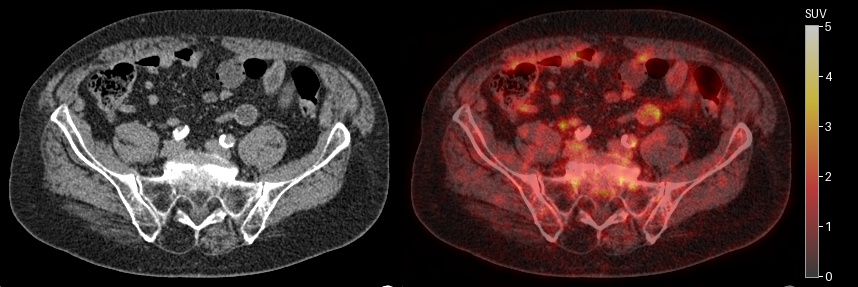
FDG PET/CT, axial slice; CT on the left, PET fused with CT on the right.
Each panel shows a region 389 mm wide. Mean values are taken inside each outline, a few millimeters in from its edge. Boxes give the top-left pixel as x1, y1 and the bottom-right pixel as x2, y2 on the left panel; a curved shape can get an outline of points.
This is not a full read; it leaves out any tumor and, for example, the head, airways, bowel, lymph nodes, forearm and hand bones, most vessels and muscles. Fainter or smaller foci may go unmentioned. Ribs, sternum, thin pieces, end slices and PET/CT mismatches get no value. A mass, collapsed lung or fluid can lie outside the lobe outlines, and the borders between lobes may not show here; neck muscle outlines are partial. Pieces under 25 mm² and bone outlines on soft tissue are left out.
The slice passes through the pelvis.
The left iliac artery is at x1=219 y1=134 x2=235 y2=146. The right iliac artery is at x1=173 y1=126 x2=188 y2=139. The left iliac vein is at x1=206 y1=140 x2=231 y2=159, SUVmean 1.7. Right iliac vein, x1=161 y1=140 x2=181 y2=156, SUVmean 2.3. Left deep back muscles, x1=202 y1=224 x2=235 y2=251, SUVmean 0.9. Right deep back muscles, x1=162 y1=226 x2=189 y2=251, SUVmean 0.4. Right gluteus maximus x1=62 y1=203 x2=134 y2=243: SUVmean 0.7. Left gluteus medius, outline 344,151 348,154 348,162 334,196 282,222 273,222 273,212 281,200, SUVmean 0.8. Right gluteus medius, x1=44 y1=141 x2=125 y2=214, SUVmean 0.8. Right gluteus minimus at outline 55,127 63,134 88,168 78,165 67,156 64,147 53,133. Left iliopsoas, x1=238 y1=126 x2=328 y2=180, SUVmean 0.9. Right iliopsoas, x1=76 y1=120 x2=157 y2=173, SUVmean 1.2. Left ilium, outline 338,121 348,131 348,145 325,165 289,186 275,201 263,228 251,243 247,243 241,226 261,197 266,181 278,183 305,172 323,154 327,138, SUVmean 1.3. Right ilium outline 64,103 84,145 95,159 118,174 134,175 137,193 160,223 160,230 151,242 139,233 116,187 82,160 52,119 53,112: SUVmean 1.3. Sacrum x1=136 y1=161 x2=261 y2=237: SUVmean 1.6.